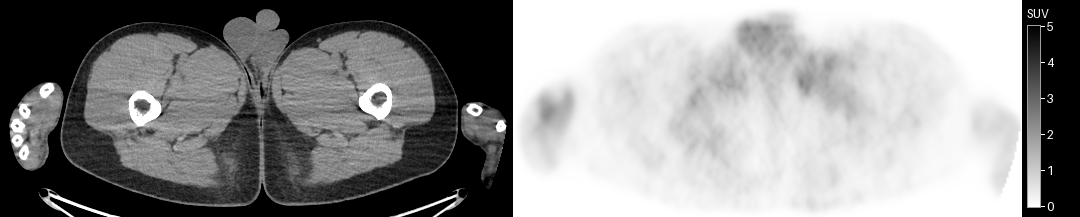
18F-FDG PET/CT, axial view; CT on the left, PET in inverted gray scale on the right.
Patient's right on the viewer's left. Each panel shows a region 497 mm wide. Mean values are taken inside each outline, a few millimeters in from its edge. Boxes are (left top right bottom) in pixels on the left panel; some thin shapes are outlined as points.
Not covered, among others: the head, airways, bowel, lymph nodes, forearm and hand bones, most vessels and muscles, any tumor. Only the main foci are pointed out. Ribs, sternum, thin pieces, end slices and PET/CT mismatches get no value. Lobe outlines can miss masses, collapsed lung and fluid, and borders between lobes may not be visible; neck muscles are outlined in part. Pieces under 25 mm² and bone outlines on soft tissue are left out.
Upper thighs.
Structures:
- Left gluteus maximus: (316 128 399 178); SUVmean about 0.4
- Right gluteus maximus: (119 138 213 182); SUVmean about 0.5
- Left femur: (359 83 392 119); SUVmean about 0.5
- Right femur: (128 91 160 126); SUVmean about 0.5